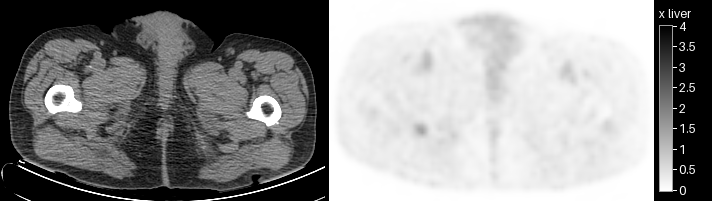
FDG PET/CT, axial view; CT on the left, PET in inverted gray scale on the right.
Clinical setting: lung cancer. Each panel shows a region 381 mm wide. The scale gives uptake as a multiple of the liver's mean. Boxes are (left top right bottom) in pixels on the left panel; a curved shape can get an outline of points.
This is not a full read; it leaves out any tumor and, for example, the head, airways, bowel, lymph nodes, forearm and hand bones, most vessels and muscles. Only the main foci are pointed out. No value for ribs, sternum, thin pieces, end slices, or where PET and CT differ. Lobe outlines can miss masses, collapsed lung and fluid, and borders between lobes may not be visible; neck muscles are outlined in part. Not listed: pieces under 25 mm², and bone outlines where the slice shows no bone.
Upper thighs.
The left gluteus maximus is at (203 139 289 179), mean uptake 0.3 times the liver's. The right gluteus maximus is at (35 127 132 175), mean uptake 0.3 times the liver's. Left femur, (247 95 281 125), mean uptake 0.2 times the liver's. The right femur is at (44 84 81 113), mean uptake 0.4 times the liver's.